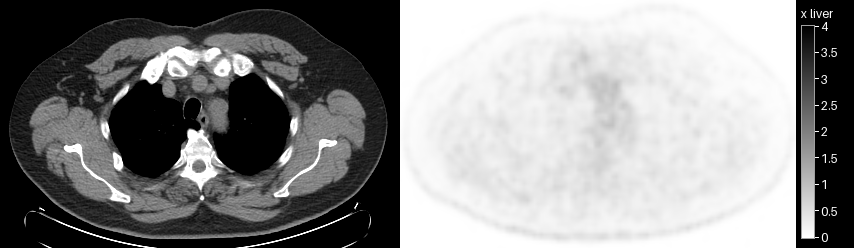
FDG PET/CT, transverse slice; CT on the left, PET in inverted gray scale on the right.
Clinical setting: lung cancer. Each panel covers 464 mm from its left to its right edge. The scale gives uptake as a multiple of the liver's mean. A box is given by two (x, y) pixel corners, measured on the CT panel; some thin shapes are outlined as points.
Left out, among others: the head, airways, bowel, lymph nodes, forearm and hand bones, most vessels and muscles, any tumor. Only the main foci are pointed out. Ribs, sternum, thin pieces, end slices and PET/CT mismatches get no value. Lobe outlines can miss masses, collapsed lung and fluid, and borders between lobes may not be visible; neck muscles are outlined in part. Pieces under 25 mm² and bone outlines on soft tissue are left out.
The slice passes through the chest.
Left lower lobe at (233, 167)-(246, 173). Left upper lobe (215, 75)-(288, 173): mean uptake 0.3 times the liver's. Right upper lobe, (110, 81)-(199, 175), mean uptake 0.3 times the liver's. Aorta at (213, 105)-(224, 125). Left deep back muscles (205, 178)-(233, 200): mean uptake 0.4 times the liver's. The right deep back muscles are at (165, 178)-(197, 204), mean uptake 0.5 times the liver's. The left clavicle is at (214, 59)-(231, 75), mean uptake 0.4 times the liver's. Right clavicle, (167, 60)-(186, 76), mean uptake 0.6 times the liver's. The left scapula is at outline (322, 139) (334, 140) (335, 144) (325, 146) (320, 150) (316, 163) (292, 180) (286, 195) (276, 196) (275, 193) (278, 190) (315, 161) (319, 151) (319, 142). The right scapula is at outline (75, 144) (81, 147) (84, 164) (115, 189) (127, 195) (128, 201) (111, 198) (110, 188) (83, 166) (80, 156) (64, 148) (66, 145). Sternum at (170, 47)-(220, 65). Vertebrae (parts of two levels), (185, 133)-(211, 153) and (176, 155)-(220, 188), mean uptake 0.7 times the liver's. Right ribs at (141, 70)-(156, 83) and (113, 85)-(127, 103) and (102, 122)-(108, 138) and (176, 151)-(185, 165) and (113, 153)-(122, 170). Left ribs: (267, 78)-(282, 96) and (290, 118)-(296, 135) and (279, 147)-(292, 166) and (211, 152)-(224, 168).